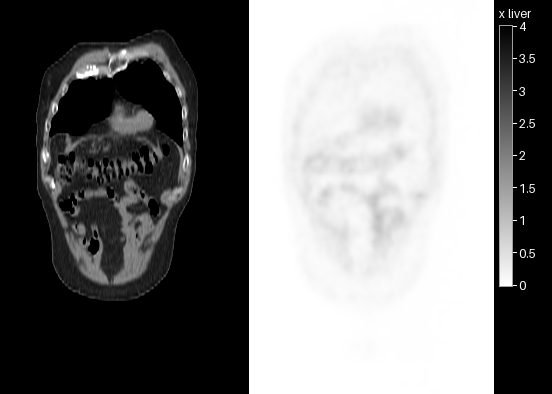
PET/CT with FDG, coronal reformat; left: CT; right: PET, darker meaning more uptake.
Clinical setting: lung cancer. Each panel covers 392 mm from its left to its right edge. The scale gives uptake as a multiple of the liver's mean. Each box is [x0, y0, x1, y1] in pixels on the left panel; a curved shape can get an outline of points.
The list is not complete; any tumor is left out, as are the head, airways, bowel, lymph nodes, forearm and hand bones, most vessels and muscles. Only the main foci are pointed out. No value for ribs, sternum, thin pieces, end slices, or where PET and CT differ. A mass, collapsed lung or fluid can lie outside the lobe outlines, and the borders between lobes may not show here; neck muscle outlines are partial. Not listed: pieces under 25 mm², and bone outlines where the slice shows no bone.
The plane lies in the front part of the trunk.
The right middle lobe is at [50, 88, 112, 133], mean uptake 0.1 times the liver's. The left upper lobe is at [114, 59, 182, 143], mean uptake 0.1 times the liver's. Right upper lobe at [70, 78, 113, 93]. Stomach at [101, 144, 110, 152]. Myocardium at [136, 109, 155, 130]. Left ventricle: [142, 116, 149, 124]. Right ventricle [111, 103, 138, 133]: mean uptake 0.5 times the liver's. Sternum: [107, 50, 128, 77]. Right ribs at [62, 88, 66, 93] and [52, 106, 57, 112] and [45, 122, 50, 130] and [43, 150, 46, 155]. Left ribs at [164, 72, 168, 77] and [176, 88, 180, 96] and [182, 109, 185, 118] and [183, 131, 187, 140] and [183, 156, 188, 165].